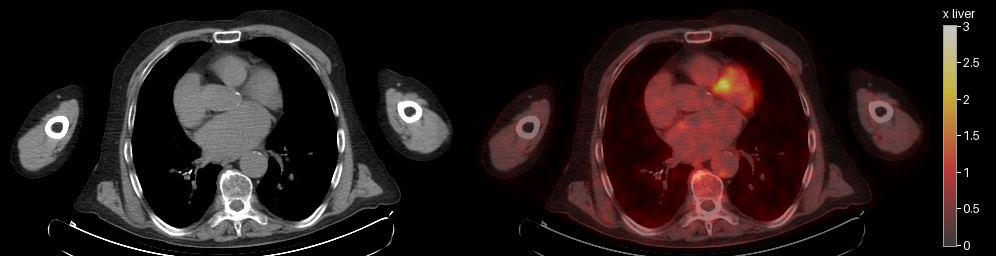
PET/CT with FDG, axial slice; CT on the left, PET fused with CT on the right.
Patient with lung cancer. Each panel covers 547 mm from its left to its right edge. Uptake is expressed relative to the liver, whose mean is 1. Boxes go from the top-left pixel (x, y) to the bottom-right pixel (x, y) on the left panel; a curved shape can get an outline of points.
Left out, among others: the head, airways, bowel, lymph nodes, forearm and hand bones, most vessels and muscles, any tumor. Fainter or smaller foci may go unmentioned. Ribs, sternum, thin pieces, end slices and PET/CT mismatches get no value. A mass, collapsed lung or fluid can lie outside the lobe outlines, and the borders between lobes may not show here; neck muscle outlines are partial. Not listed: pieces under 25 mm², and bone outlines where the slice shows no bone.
Thoracic level.
| Structure | Location | Uptake |
|---|---|---|
| left lower lobe | (257, 132) to (336, 220) | mean uptake 0.3 times the liver's |
| right lower lobe | (134, 142) to (220, 227) | mean uptake 0.4 times the liver's |
| right middle lobe | (132, 57) to (196, 162) | mean uptake 0.2 times the liver's |
| left upper lobe | (242, 37) to (336, 139) | mean uptake 0.2 times the liver's |
| right upper lobe | outline (189, 43) (209, 45) (197, 56) (180, 57) (161, 67) (147, 81) (142, 91) (152, 68) (171, 50) | - |
| myocardium | (243, 69) to (281, 108) | peak uptake 2.6 times the liver's mean |
| left atrium | (202, 102) to (267, 154) | mean uptake 0.7 times the liver's |
| right atrium | (174, 72) to (204, 125) | mean uptake 0.7 times the liver's |
| right ventricle | (211, 55) to (248, 85) | mean uptake 0.7 times the liver's |
| aorta | (239, 151) to (267, 177) and (204, 84) to (233, 109) | mean uptake 0.7 times the liver's |
| left deep back muscles | (242, 221) to (271, 234) | mean uptake 0.4 times the liver's |
| right deep back muscles | (202, 221) to (233, 236) | mean uptake 0.4 times the liver's |
| left humerus | (398, 101) to (421, 122) | mean uptake 0.2 times the liver's |
| right humerus | (45, 116) to (68, 138) | mean uptake 0.2 times the liver's |
| sternum | (214, 31) to (240, 42) | - |
| vertebrae (parts of two levels) | (210, 171) to (266, 226) and (234, 220) to (240, 234) | mean uptake 0.8 times the liver's |
| right ribs | (141, 58) to (157, 78) and (128, 105) to (135, 127) and (124, 143) to (131, 161) and (131, 174) to (141, 196) and outline (153, 216) (166, 225) (186, 233) (181, 235) (172, 235) (168, 233) (154, 222) (152, 219) | - |
| left ribs | (296, 47) to (317, 70) and (330, 96) to (337, 115) and (337, 131) to (343, 151) and (331, 166) to (341, 187) and (296, 205) to (324, 227) | - |